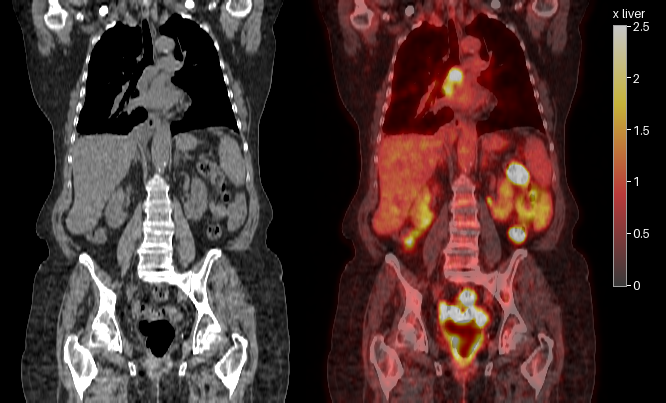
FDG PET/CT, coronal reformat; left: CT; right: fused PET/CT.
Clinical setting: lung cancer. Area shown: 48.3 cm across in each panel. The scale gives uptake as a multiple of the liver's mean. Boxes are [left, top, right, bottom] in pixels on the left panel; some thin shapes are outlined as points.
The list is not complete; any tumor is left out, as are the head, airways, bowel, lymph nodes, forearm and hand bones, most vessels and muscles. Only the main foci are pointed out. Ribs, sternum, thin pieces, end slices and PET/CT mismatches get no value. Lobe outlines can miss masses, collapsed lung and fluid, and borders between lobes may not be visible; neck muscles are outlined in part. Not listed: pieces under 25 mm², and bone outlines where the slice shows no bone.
The plane lies in the middle of the trunk.
| Structure | Location | Uptake |
|---|---|---|
| left adrenal gland | [174, 150, 184, 161] | - |
| right adrenal gland | [133, 150, 139, 165] | - |
| left kidney | [184, 178, 206, 221] | mean uptake 1.4 times the liver's |
| right kidney | [106, 187, 125, 227] and [127, 187, 131, 190] | mean uptake 1.6 times the liver's |
| liver | [66, 134, 135, 233] | mean uptake on this slice 1.0 times the whole liver's mean |
| left lower lobe | [171, 78, 238, 133] | mean uptake 0.3 times the liver's |
| right lower lobe | [77, 81, 146, 133] and [132, 94, 135, 96] | mean uptake 0.4 times the liver's |
| left upper lobe | [161, 16, 222, 90] | mean uptake 0.3 times the liver's |
| right upper lobe | [86, 22, 141, 90] | mean uptake 0.3 times the liver's |
| spleen | [210, 128, 245, 183] | mean uptake 0.8 times the liver's |
| stomach | [176, 134, 197, 149] | mean uptake 0.8 times the liver's |
| left atrium | [140, 81, 176, 108] | mean uptake 1.0 times the liver's |
| aorta | [151, 122, 170, 171] and [156, 37, 175, 49] | mean uptake 0.9 times the liver's |
| pulmonary artery | [160, 59, 179, 71] | mean uptake 0.9 times the liver's |
| left gluteus maximus | [243, 316, 253, 343] | - |
| left gluteus medius | [210, 259, 250, 333] | mean uptake 0.3 times the liver's |
| right gluteus medius | [62, 266, 87, 336] | mean uptake 0.3 times the liver's |
| left gluteus minimus | [214, 309, 224, 321] | - |
| right gluteus minimus | [82, 287, 99, 330] | - |
| left psoas | [173, 200, 193, 261] | mean uptake 0.3 times the liver's |
| left iliacus | [196, 262, 201, 268] | - |
| right psoas | [117, 206, 141, 268] | mean uptake 0.4 times the liver's |
| right iliacus | [96, 269, 116, 290] | - |
| left ilium and acetabulum | [188, 250, 220, 352] | mean uptake 0.6 times the liver's |
| left inferior pubic (ischiopubic) ramus | [179, 362, 185, 374] | - |
| right ilium and acetabulum | outline 81,253 89,256 96,277 114,294 113,318 118,328 121,352 118,349 108,349 111,337 104,333 103,330 94,330 92,327 98,315 100,291 91,277 89,269 79,261 | mean uptake 0.6 times the liver's |
| right inferior pubic (ischiopubic) ramus | [129, 362, 135, 374] | - |
| sacrum | [139, 269, 190, 293] | mean uptake 0.5 times the liver's |
| left clavicle | [185, 0, 193, 8] | - |
| right clavicle | [100, 6, 106, 15] | - |
| left femur | [216, 334, 246, 396] and [207, 331, 220, 346] | mean uptake 0.4 times the liver's |
| right femur | [64, 328, 110, 399] | mean uptake 0.5 times the liver's |
| left humerus | [226, 0, 250, 18] | mean uptake 0.2 times the liver's |
| right humerus | [45, 0, 66, 30] | mean uptake 0.3 times the liver's |
| vertebrae (parts of five levels) | [146, 175, 166, 186] and [145, 187, 170, 205] and [144, 206, 173, 227] and [141, 228, 173, 249] and [139, 250, 171, 271] | mean uptake 0.7 times the liver's |
| right ribs | [106, 22, 114, 30] and [92, 37, 99, 43] and [86, 56, 89, 61] and [83, 72, 85, 80] and [80, 87, 83, 96] and [76, 103, 80, 111] and [73, 119, 77, 124] and [71, 134, 74, 143] and [68, 156, 71, 161] and [68, 181, 70, 186] | - |
| left ribs | [183, 12, 190, 18] and [200, 25, 207, 30] and [214, 44, 218, 49] and [220, 59, 223, 68] and [224, 75, 228, 83] and [228, 91, 231, 99] and [232, 103, 236, 111] and [237, 119, 240, 127] and [244, 144, 247, 149] and [246, 175, 249, 180] | - |
On PET there is increased uptake at [118, 219, 121, 224], in or next to the right kidney (peak uptake 2.0 times the liver's mean).
There is a focus of increased uptake in the chest, near the midline, next to the left atrium (peak above 2.5 times the liver's mean, the top of the scale), at [136, 69, 157, 93].
There is increased uptake outside the named organs at [203, 228, 218, 243] and [100, 237, 106, 246] (highest among them: peak above 2.5 times the liver's mean, the top of the scale). Uptake is also increased at [134, 291, 180, 327], [201, 166, 222, 183], [144, 337, 152, 358] and [165, 337, 173, 352] (highest among them: peak above 2.5 times the liver's mean, the top of the scale).